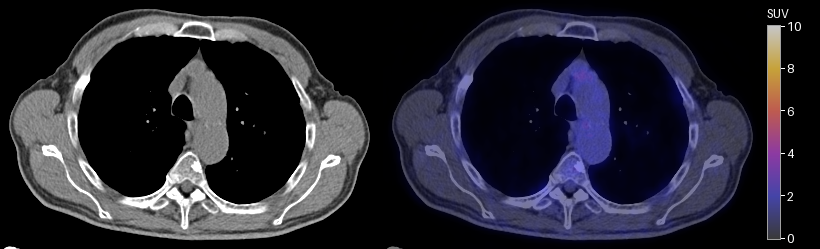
18F-FDG PET/CT, axial view; CT on the left, PET fused with CT on the right.
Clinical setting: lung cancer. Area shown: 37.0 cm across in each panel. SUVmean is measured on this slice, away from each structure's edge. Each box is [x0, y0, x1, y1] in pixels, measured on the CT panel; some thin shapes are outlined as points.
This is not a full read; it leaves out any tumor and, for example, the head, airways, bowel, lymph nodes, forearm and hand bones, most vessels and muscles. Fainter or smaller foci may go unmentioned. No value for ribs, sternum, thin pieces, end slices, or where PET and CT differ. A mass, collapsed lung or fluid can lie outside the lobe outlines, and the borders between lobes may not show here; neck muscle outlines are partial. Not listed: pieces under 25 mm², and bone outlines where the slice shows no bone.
The slice passes through the chest.
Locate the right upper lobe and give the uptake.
At [78, 37, 197, 196]; SUVmean 0.3.
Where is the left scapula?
Outline 329,155 338,156 338,163 325,167 308,194 292,205 284,213 279,223 274,223 284,210 298,200 312,185 322,161.
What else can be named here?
Left deep back muscles: [190, 205, 217, 222]; SUVmean 0.9
Right scapula: outline 45,145 53,145 57,148 72,181 89,193 109,214 109,217 100,216 93,199 70,182 65,167 58,158 43,153 42,147
Sternum: [175, 22, 214, 40]
Left ribs: [293, 80, 309, 108] and [306, 124, 314, 148] and [286, 163, 305, 191] and outline 203,181 224,201 235,205 254,203 265,208 254,213 224,211 203,191
Left upper lobe: [201, 40, 305, 153]; SUVmean 0.3
Aorta: [192, 75, 228, 163]; SUVmean 1.7
Right deep back muscles: [156, 205, 179, 222]; SUVmean 1.0
Vertebrae (parts of two levels): [170, 152, 203, 185] and [169, 188, 180, 196] and [190, 189, 203, 196] and outline 167,194 186,198 187,200 192,200 193,197 203,197 203,199 195,200 189,206 185,228 181,227 181,221 183,220 181,206 177,200 167,196 and [150, 198, 168, 208] and [203, 200, 215, 213]; SUVmean 1.8
Left lower lobe: [206, 148, 300, 204]; SUVmean 0.4
Right ribs: [73, 72, 89, 99] and [69, 114, 77, 143] and [79, 161, 102, 190] and outline 167,176 171,182 170,187 146,207 124,202 124,198 145,197 158,191 164,185